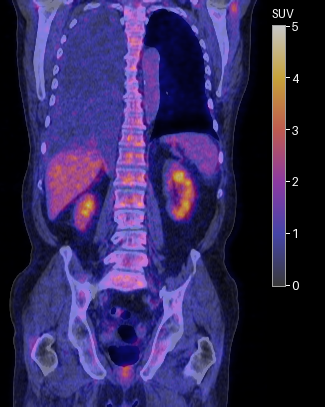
PET/CT with FDG, coronal view; PET fused with CT.
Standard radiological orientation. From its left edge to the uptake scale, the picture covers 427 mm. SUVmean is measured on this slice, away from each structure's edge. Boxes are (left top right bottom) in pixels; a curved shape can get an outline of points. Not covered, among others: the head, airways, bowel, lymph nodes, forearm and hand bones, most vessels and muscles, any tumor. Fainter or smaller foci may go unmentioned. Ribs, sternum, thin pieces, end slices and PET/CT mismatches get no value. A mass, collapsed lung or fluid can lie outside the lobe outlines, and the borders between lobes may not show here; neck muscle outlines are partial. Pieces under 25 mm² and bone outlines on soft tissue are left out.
The plane lies in the back part of the trunk.
Left kidney, (161 158 193 220), mean SUV 2.6, similar to the liver. The right kidney is at (73 193 93 228), mean SUV 2.9, above the liver. The liver is at (45 148 99 218), mean SUV 2.3. Lower lobe of the left lung, (150 56 215 140) and (145 41 151 46), mean SUV 0.4, well below the liver. The upper lobe of the left lung is at (145 9 202 65), mean SUV 0.5, well below the liver. The spleen is at (159 133 216 177), mean SUV 1.6, below the liver. Aorta, (142 49 158 121), mean SUV 1.5, below the liver. Right gluteus maximus: (24 311 32 325). Left gluteus medius (190 261 218 335): mean SUV 0.7. Right gluteus medius, (32 253 64 337), mean SUV 0.7. Left gluteus minimus (181 291 195 333): mean SUV 0.8. Right gluteus minimus at (57 293 69 333). Left psoas muscle, (147 186 160 247), mean SUV 1.0. Left iliacus muscle (167 268 187 286): mean SUV 0.8. Right psoas muscle (95 182 111 237): mean SUV 0.9. Right iliacus muscle: (73 261 86 277). Left iliac bone, acetabulum and ischium outline 190,249 195,249 198,256 195,264 195,273 188,279 181,296 181,333 171,350 168,350 163,356 160,367 145,382 140,371 147,363 156,332 163,320 163,291 173,291 188,277 192,265: mean SUV 1.2. Right iliac bone, acetabulum and ischium, outline 62,246 69,246 71,249 69,269 73,277 79,281 86,279 88,283 90,299 85,308 85,322 93,341 97,361 105,371 102,378 93,378 84,370 79,361 78,349 71,342 68,335 72,293 70,281 65,273 63,255 59,250, mean SUV 1.1. The sacrum is at (89 268 147 295), mean SUV 2.1. Left femur, (183 338 215 383), mean SUV 0.5. The right femur is at (31 334 56 376), mean SUV 0.5. The left humerus is at (206 0 232 8), mean SUV 0.4. Right humerus: (32 0 52 7). Left scapula, outline 206,2 214,8 225,9 224,27 228,41 228,52 218,97 216,90 221,80 221,53 and (190 0 197 5), mean SUV 1.1. Right scapula outline 53,0 72,1 68,5 60,5 49,24 42,56 44,97 38,98 34,74 38,8 44,8: mean SUV 0.8. Vertebrae (parts of 17 levels), (143 0 160 1) and (123 6 144 20) and (124 21 144 33) and (126 34 143 44) and (125 45 142 59) and (123 60 137 78) and (124 79 136 83) and (123 84 141 97) and (124 99 142 112) and (122 114 144 128) and (119 129 144 145) and (117 148 144 164) and (114 167 144 185) and (114 189 143 207) and (114 210 144 228) and (110 231 144 248) and (103 251 147 269), mean SUV 1.9. Right ribs: (84 4 99 10) and (114 4 122 10) and (70 19 76 27) and (120 19 122 23) and (61 36 64 42) and (57 49 62 57) and (53 66 57 74) and (51 79 56 89) and (49 96 54 104) and (45 116 48 127) and (41 143 45 153) and (37 180 41 188). Left ribs at outline 151,6 160,6 161,8 179,8 185,16 183,16 182,14 178,14 173,10 167,10 166,8 155,8 154,10 148,10 and (145 17 147 23) and (191 24 196 33) and (199 39 204 48) and (203 53 207 61) and (205 66 209 74) and (205 81 209 89) and (208 99 212 108) and (213 120 216 130) and (218 152 221 162) and (217 188 221 196).
On PET there is increased uptake at (174 173 182 179) and (186 182 188 185), in or next to the left kidney (highest among them: SUV up to 4.4 here). Increased uptake in or close to the right kidney lies at (86 203 89 207); SUV up to 4.6 here.